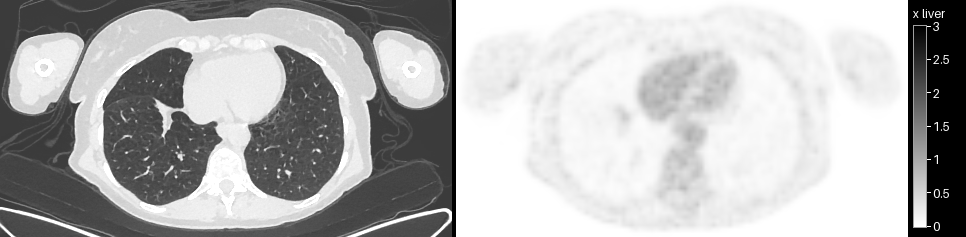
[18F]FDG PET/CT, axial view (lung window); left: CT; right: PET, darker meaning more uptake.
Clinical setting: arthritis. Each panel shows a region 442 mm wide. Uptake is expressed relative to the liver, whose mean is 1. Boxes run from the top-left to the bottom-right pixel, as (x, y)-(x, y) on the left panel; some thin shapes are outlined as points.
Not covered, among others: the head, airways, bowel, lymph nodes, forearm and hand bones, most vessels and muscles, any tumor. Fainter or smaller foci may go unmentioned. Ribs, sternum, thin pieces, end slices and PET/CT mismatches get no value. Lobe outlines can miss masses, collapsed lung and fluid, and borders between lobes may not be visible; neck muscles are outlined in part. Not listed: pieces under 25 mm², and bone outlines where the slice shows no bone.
Thoracic level.
| Structure | Location | Uptake |
|---|---|---|
| left lower lobe | (245, 68)-(344, 199) | mean uptake 0.1 times the liver's |
| right lower lobe | (103, 97)-(221, 203) | mean uptake 0.1 times the liver's |
| right middle lobe | (103, 48)-(192, 107) | mean uptake 0.1 times the liver's |
| left upper lobe | (275, 46)-(319, 82) | mean uptake 0.1 times the liver's |
| myocardium | outline (265, 53) (274, 56) (280, 64) (283, 73) (280, 95) (274, 108) (260, 119) (244, 119) (231, 108) (230, 95) (245, 70) | - |
| right atrium | (184, 78)-(223, 117) | mean uptake 0.8 times the liver's |
| left ventricle | (241, 60)-(277, 109) | mean uptake 0.7 times the liver's |
| right ventricle | (201, 53)-(260, 100) | mean uptake 0.8 times the liver's |
| aorta | (228, 125)-(250, 145) | mean uptake 0.8 times the liver's |
| inferior vena cava | (189, 111)-(211, 124) | - |
| left deep back muscles | (233, 197)-(284, 217) | mean uptake 0.2 times the liver's |
| right deep back muscles | (176, 198)-(224, 217) | mean uptake 0.2 times the liver's |
| left humerus | (403, 60)-(422, 78) | mean uptake 0.2 times the liver's |
| right humerus | (34, 57)-(53, 76) | mean uptake 0.2 times the liver's |
| vertebrae (parts of two levels) | (202, 148)-(251, 196) and (223, 198)-(233, 216) | mean uptake 0.6 times the liver's |
| right ribs | (116, 61)-(133, 75) and (98, 89)-(106, 106) and (99, 124)-(103, 143) and (104, 163)-(118, 186) and (188, 177)-(208, 199) and (141, 203)-(164, 212) | - |
| left ribs | (308, 53)-(324, 65) and (333, 83)-(343, 95) and (344, 116)-(347, 134) and (338, 152)-(347, 172) and (244, 175)-(266, 197) and (295, 193)-(318, 208) | - |